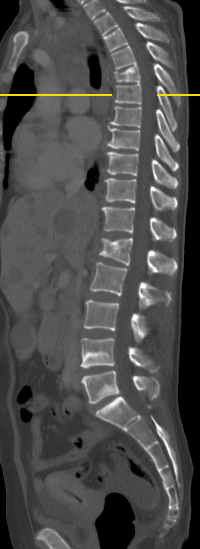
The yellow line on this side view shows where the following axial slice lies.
The line runs through the body of T7.
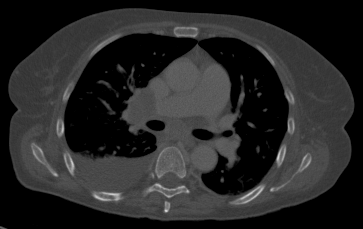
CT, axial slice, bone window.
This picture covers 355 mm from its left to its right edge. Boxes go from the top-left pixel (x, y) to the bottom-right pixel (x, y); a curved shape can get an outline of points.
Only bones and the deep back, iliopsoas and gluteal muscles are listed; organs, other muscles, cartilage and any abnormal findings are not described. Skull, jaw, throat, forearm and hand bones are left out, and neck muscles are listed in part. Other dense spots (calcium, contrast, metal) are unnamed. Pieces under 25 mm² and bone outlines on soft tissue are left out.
Part of T6 at (165, 202) to (168, 212). T7: (154, 147) to (185, 178) and (142, 183) to (188, 198). The left rib 3 is at (258, 46) to (274, 65). Left rib 4 at (285, 89) to (294, 104). Left rib 5: (288, 118) to (294, 134). Left rib 6 at (276, 146) to (284, 167). Left rib 7 at (228, 186) to (263, 204). Right rib 3: (88, 35) to (118, 57). Right rib 4 at (62, 85) to (72, 102). Right rib 5: (57, 120) to (63, 137). Right rib 6 at (64, 152) to (73, 176). The right rib 7 is at (94, 192) to (124, 201) and (148, 171) to (153, 179). The sternum is at (174, 27) to (197, 36). Left scapula at (270, 154) to (311, 191). Right scapula: (31, 143) to (57, 175). The left paraspinal muscles are at (173, 195) to (209, 210). Right paraspinal muscles at (131, 194) to (163, 207).